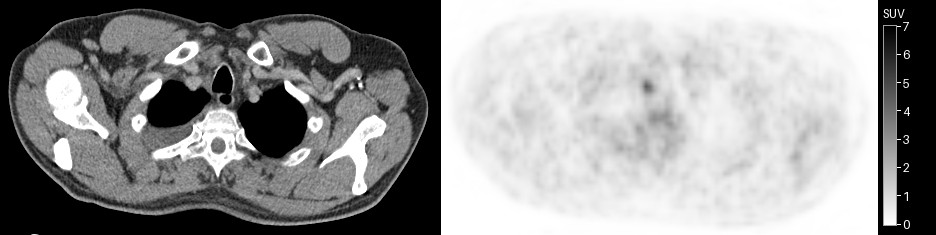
FDG PET/CT, transverse slice; CT on the left, PET in inverted gray scale on the right.
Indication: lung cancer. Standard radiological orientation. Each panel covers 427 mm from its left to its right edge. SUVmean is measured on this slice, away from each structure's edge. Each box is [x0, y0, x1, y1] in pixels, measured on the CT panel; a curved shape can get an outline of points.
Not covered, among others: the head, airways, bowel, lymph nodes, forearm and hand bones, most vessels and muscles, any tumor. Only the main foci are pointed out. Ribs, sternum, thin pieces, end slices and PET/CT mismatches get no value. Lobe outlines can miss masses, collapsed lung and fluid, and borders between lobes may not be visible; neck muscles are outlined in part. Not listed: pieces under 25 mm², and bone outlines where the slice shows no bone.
Level of the thoracic inlet.
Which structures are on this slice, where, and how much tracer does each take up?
| Structure | Location | Uptake |
|---|---|---|
| left upper lobe | [239, 88, 305, 155] | SUVmean 0.5 |
| right upper lobe | [149, 81, 206, 126] | SUVmean 0.8 |
| left deep back muscles | [222, 161, 258, 187] | SUVmean 0.8 |
| right deep back muscles | [176, 158, 212, 183] | SUVmean 0.9 |
| left clavicle | [247, 41, 272, 65] | SUVmean 1.1 |
| right clavicle | [164, 41, 198, 64] | SUVmean 0.7 |
| right humerus | [45, 69, 84, 114] | SUVmean 0.6 |
| left scapula | outline 371,115 382,120 385,127 379,136 365,143 366,189 356,194 352,191 356,174 353,160 346,155 324,162 360,122 | SUVmean 1.4 |
| right scapula | outline 84,96 89,114 107,129 106,138 102,139 92,129 77,130 55,115 71,110 and [53, 138, 71, 169] | SUVmean 1.2 |
| vertebrae (parts of two levels) | [199, 108, 237, 130] and outline 206,133 232,135 235,149 248,157 232,158 217,174 203,155 182,160 182,151 200,144 | SUVmean 2.3 |
| right ribs | [141, 81, 160, 100] and [133, 116, 146, 130] and outline 196,125 201,132 199,138 178,154 171,157 153,155 155,151 175,145 189,137 | - |
| left ribs | [286, 82, 308, 103] and [307, 118, 322, 132] and [236, 129, 253, 149] and [282, 148, 309, 166] | - |
There is a focus of increased uptake in the lower neck or upper chest, near the midline, next to the right upper lobe (peak SUV 4.5 in this picture), at [202, 81, 210, 91].